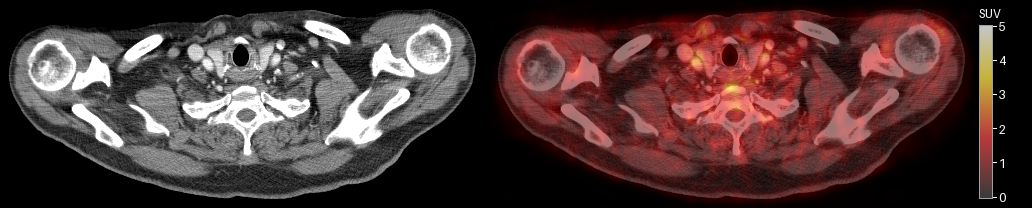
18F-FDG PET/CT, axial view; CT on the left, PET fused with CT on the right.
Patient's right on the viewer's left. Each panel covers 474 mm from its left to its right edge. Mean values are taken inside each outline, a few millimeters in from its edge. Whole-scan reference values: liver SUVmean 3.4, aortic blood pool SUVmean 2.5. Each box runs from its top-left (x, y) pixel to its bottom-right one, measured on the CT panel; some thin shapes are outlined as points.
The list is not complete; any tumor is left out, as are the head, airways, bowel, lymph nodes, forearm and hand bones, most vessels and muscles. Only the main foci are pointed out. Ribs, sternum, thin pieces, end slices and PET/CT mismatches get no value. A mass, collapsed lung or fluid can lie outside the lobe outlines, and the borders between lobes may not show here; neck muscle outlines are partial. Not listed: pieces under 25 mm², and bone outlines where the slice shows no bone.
Level of the thoracic inlet.
Left lobe of the thyroid at (258, 45) to (273, 72). The right lobe of the thyroid is at (208, 49) to (225, 77). Left paraspinal muscles (254, 125) to (287, 155): mean SUV 1.1. Right paraspinal muscles (206, 127) to (241, 155): mean SUV 1.2. Left clavicle (306, 22) to (352, 45): mean SUV 0.5. The right clavicle is at (122, 36) to (161, 64), mean SUV 0.7. Left humerus, (406, 24) to (450, 73), mean SUV 0.5. The right humerus is at (28, 40) to (75, 92), mean SUV 0.6. Left scapula, outline (384, 44) (393, 57) (403, 58) (414, 71) (416, 80) (408, 89) (409, 97) (384, 116) (382, 132) (372, 140) (361, 144) (347, 137) (326, 144) (325, 140) (353, 101) (363, 99) (355, 110) (361, 118) (369, 118) (409, 79) (386, 70) (374, 74) (373, 57), mean SUV 1.2. Right scapula, outline (74, 104) (84, 105) (122, 143) (116, 146) (100, 140) (93, 127) (74, 113) and (71, 56) to (109, 89) and outline (127, 100) (131, 105) (146, 109) (151, 120) (161, 124) (164, 130) (150, 130) (146, 126) (147, 118) (143, 114) (135, 112) (134, 109) (130, 109), mean SUV 1.1. The vertebrae (parts of two levels) are at (232, 85) to (254, 93) and outline (257, 96) (269, 113) (281, 116) (282, 120) (260, 124) (251, 133) (250, 153) (245, 153) (245, 137) (233, 124) (209, 124) (208, 121) (209, 117) (225, 111) (231, 102) (251, 101), mean SUV 1.6. Right rib: (183, 97) to (227, 118). Left rib: (265, 94) to (308, 116).